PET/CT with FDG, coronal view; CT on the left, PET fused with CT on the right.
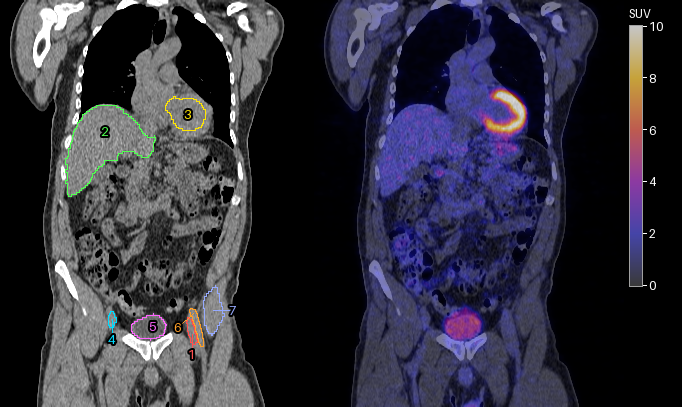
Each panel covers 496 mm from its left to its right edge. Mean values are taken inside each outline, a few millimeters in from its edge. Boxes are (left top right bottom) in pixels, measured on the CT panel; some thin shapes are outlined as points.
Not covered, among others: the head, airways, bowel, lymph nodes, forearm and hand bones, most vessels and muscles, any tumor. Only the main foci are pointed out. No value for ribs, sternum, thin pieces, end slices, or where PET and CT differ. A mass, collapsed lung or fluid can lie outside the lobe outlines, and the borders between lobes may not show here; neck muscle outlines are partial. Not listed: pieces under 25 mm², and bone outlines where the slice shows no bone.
The plane lies in the middle of the trunk.
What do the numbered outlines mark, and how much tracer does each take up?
1: left external iliac or femoral vein, mean SUV 0.9, below the liver
2: liver, mean SUV 2.0
3: left ventricle, mean SUV 4.0, well above the liver
4: right external iliac or femoral vein, mean SUV 1.2, below the liver
5: bladder, SUV up to 5.3 here
6: left external iliac or femoral artery
7: left iliopsoas muscle, mean SUV 0.5
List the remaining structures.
Gallbladder: (91 163 114 183); mean SUV 0.7, well below the liver
Middle lobe of the right lung: (81 77 134 113); mean SUV 0.4, well below the liver
Upper lobe of the left lung: (173 8 231 142); mean SUV 0.4, well below the liver
Upper lobe of the right lung: (84 6 156 78); mean SUV 0.3, well below the liver
Pancreas: (124 167 148 200) and (169 158 186 172); mean SUV 1.4, below the liver
Stomach with its contents: (171 143 206 162); mean SUV 2.5, above the liver
Heart muscle: outline 179,92 195,92 210,103 212,109 210,128 200,136 183,138 171,132 167,123 166,111 175,127 182,131 195,131 202,127 206,119 206,109 202,103 193,97 176,97; mean SUV 6.9, well above the liver
Right atrium: (129 86 165 125); mean SUV 1.5, below the liver
Aorta: (143 39 180 102); mean SUV 1.5, below the liver
Right external iliac artery: (106 306 111 314)
IVC: (140 120 156 136); mean SUV 1.3, below the liver
Portal or splenic vein: (133 161 144 166) and (122 152 130 157) and (164 167 170 172)
Pulmonary artery: (159 64 177 83); mean SUV 1.3, below the liver
Right gluteus minimus: (60 281 67 301)
Right iliopsoas muscle: (74 278 105 357); mean SUV 0.7
Left pubis: (151 334 172 359); mean SUV 1.8
Right pubis: (123 334 149 359); mean SUV 1.6
Right iliac bone: outline 60,259 67,268 76,297 73,297 68,290 65,279 56,271 56,263; mean SUV 1.4
Left clavicle: (227 2 244 14); mean SUV 0.7
Right humerus: (33 8 56 67); mean SUV 0.6
Left scapula: (238 15 248 31); mean SUV 1.2
Right scapula: (54 2 83 29); mean SUV 1.1
Vertebra: (147 0 167 5)
Right ribs: (117 0 134 8) and (93 26 100 35) and (84 47 87 55) and (79 66 83 76) and (76 83 81 93) and (76 99 80 108) and (72 114 78 125) and (65 137 70 147) and (61 165 64 179)
Left ribs: (194 15 205 22) and (215 34 222 40) and (226 53 230 61) and (230 73 233 83) and (231 94 234 104) and (230 113 234 121) and (230 129 235 143) and (239 163 241 179) and (232 195 238 203)